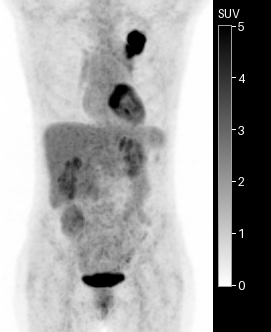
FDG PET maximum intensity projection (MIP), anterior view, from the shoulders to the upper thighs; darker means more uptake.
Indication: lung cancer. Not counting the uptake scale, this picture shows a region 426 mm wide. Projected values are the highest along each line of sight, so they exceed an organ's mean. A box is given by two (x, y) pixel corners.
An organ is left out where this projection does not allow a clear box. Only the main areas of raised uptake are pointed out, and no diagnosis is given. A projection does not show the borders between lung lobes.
[{"structure": "heart", "location": "(81, 71)-(148, 129)", "uptake": "peak above SUV 5, the top of the scale"}, {"structure": "liver", "location": "(42, 122)-(151, 210)", "uptake": "projected value about SUV 2.5"}, {"structure": "spleen", "location": "(129, 125)-(165, 152)", "uptake": "projected value about SUV 1.8"}, {"structure": "left kidney", "location": "(114, 133)-(148, 185)", "uptake": "peak SUV 4.3 in this picture"}, {"structure": "right kidney", "location": "(51, 152)-(85, 204)", "uptake": "peak SUV 4.4 in this picture"}, {"structure": "urinary bladder", "location": "(80, 271)-(125, 288)", "uptake": "peak above SUV 5, the top of the scale"}]
An area of increased uptake lies in the left lung field, in or next to the left upper lobe, covering (125, 29)-(146, 60); peak above SUV 5, the top of the scale.